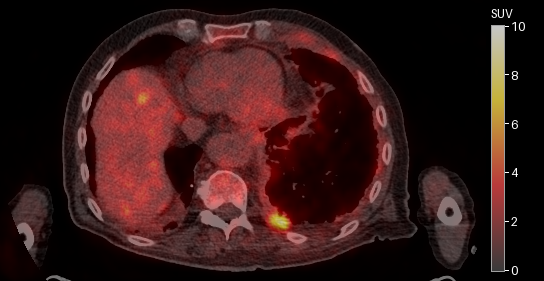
[18F]FDG PET/CT, axial view; fused image.
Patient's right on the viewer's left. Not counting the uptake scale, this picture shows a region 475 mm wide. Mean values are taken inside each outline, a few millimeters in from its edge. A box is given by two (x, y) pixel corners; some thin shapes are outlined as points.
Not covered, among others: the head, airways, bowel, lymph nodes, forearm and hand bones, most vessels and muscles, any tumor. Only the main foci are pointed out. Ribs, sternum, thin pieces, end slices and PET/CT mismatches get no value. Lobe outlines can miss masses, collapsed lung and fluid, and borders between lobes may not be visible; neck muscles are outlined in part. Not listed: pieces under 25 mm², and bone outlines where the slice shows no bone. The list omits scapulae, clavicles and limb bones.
Level of the lung bases and upper abdomen.
| Structure | Location | Uptake |
|---|---|---|
| liver | (91, 67)-(176, 225) | SUVmean 2.7 away from the focus |
| left lower lobe | (272, 86)-(376, 229) and (271, 124)-(282, 138) | SUVmean 0.8 |
| right lower lobe | (167, 146)-(201, 205) and (85, 126)-(93, 172) and (94, 84)-(104, 99) and (90, 178)-(93, 188) | SUVmean 0.5 |
| right middle lobe | outline (159, 35) (173, 36) (183, 43) (170, 49) (158, 62) (123, 66) (104, 85) (100, 83) (125, 53) (143, 39) | SUVmean 0.4 |
| left upper lobe | (293, 50)-(355, 95) | SUVmean 1.0 |
| myocardium | (227, 50)-(284, 123) | SUVmean 2.3 |
| left ventricle | (245, 58)-(276, 103) | SUVmean 2.0 |
| right ventricle | (185, 49)-(255, 109) | SUVmean 1.7 |
| aorta | (207, 133)-(252, 166) | SUVmean 1.8 |
| inferior vena cava | (182, 116)-(206, 140) | SUVmean 1.7 |
| left deep back muscles | (233, 230)-(284, 252) | SUVmean 1.2 |
| right deep back muscles | (170, 229)-(223, 254) | SUVmean 0.9 |
| sternum | (205, 23)-(252, 41) | - |
| vertebrae (parts of two levels) | (197, 170)-(246, 209) and (202, 212)-(218, 219) and outline (242, 215) (246, 217) (252, 229) (243, 225) (234, 226) (227, 235) (227, 239) (223, 229) (202, 222) (202, 218) (209, 218) (229, 224) (233, 220) (238, 220) | SUVmean 3.0 |
| right ribs | (97, 56)-(115, 79) and (83, 90)-(90, 109) and (79, 127)-(86, 148) and (80, 163)-(87, 182) and (88, 198)-(101, 219) and (128, 235)-(152, 245) | - |
| left ribs | (357, 70)-(372, 91) and (376, 106)-(386, 125) and (384, 143)-(390, 163) and (370, 181)-(380, 202) and (334, 220)-(358, 239) and (287, 233)-(306, 242) | - |
A focus of increased uptake lies in the lower chest or upper abdomen, left of the midline, at (268, 210)-(291, 230); peak SUV 8.7 in this picture. Focal uptake in the liver, at (137, 92)-(148, 104): peak SUV 5.8 in this picture.